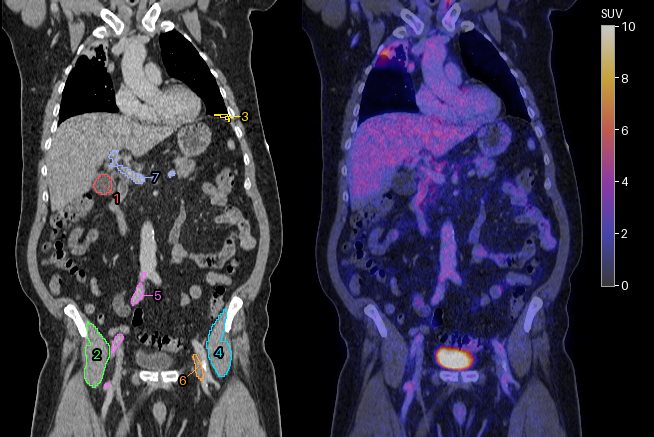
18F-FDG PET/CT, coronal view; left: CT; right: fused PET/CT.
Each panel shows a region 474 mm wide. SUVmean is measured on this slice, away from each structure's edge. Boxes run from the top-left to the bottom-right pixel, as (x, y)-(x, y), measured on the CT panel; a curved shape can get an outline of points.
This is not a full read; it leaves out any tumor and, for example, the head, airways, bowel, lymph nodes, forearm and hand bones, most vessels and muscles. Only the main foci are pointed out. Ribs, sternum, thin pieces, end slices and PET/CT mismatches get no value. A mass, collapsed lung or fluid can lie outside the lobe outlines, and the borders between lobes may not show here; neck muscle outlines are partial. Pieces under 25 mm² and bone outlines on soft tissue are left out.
The plane lies in the middle of the trunk.
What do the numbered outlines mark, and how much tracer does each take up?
1: gallbladder, mean SUV 0.9
2: right iliopsoas muscle, mean SUV 1.0
3: lower lobe of the left lung
4: left iliopsoas muscle, mean SUV 1.0
5: right iliac or femoral artery, mean SUV 2.8
6: left external iliac or femoral vein
7: portal or splenic vein, mean SUV 2.6
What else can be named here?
Bladder: (135, 351)-(171, 370); peak above the display maximum of SUV 10
Liver: (47, 113)-(175, 211); mean SUV 3.1
Lower lobe of the right lung: (58, 103)-(108, 123); mean SUV 0.7
Middle lobe of the right lung: (61, 79)-(117, 112); mean SUV 0.6
Upper lobe of the left lung: (159, 32)-(226, 113); mean SUV 0.4
Upper lobe of the right lung: (68, 66)-(109, 82) and (93, 51)-(100, 57); mean SUV 0.7
Pancreas: (175, 158)-(194, 177); mean SUV 2.3
Spleen: (227, 141)-(235, 149)
Stomach with its contents: (176, 122)-(210, 157); mean SUV 1.6
Left lobe of the thyroid: (129, 8)-(131, 16)
Right lobe of the thyroid: (125, 6)-(128, 16)
Heart muscle: outline (170, 84) (183, 84) (200, 99) (200, 112) (189, 123) (161, 123) (155, 119) (151, 112) (152, 107) (167, 118) (174, 118) (175, 120) (187, 118) (193, 112) (195, 103) (188, 93) (184, 91) (173, 91) (166, 95) (161, 93) (161, 90); mean SUV 2.0
Right atrium: (115, 86)-(150, 119); mean SUV 2.7
Left ventricle: (150, 92)-(194, 119); mean SUV 2.6
Right ventricle: (147, 114)-(155, 121)
Aorta: (121, 41)-(156, 100) and (139, 219)-(156, 271); mean SUV 2.8
Left external iliac or femoral artery: outline (192, 339) (196, 339) (205, 351) (205, 359) (210, 371) (210, 380) (204, 376) (201, 358) (192, 344); mean SUV 2.7
Left common iliac artery: (146, 268)-(160, 284); mean SUV 2.9
Right external iliac or femoral vein: (112, 343)-(123, 387); mean SUV 1.9
Pulmonary artery: (145, 62)-(160, 82); mean SUV 2.6
Left gluteus minimus: (231, 317)-(239, 327)
Right gluteus minimus: (70, 323)-(75, 335)
Left iliac bone: (225, 296)-(241, 331); mean SUV 1.8
Left pubic bone near the pubic tubercle: (161, 369)-(177, 382); mean SUV 2.3
Right iliac bone: outline (68, 304) (72, 304) (76, 309) (85, 328) (86, 337) (82, 337) (77, 324) (63, 310); mean SUV 1.9
Right pubic bone near the pubic tubercle: (139, 371)-(156, 382); mean SUV 2.3
Left clavicle: (142, 4)-(159, 31); mean SUV 2.1
Right clavicle: (101, 9)-(122, 33); mean SUV 1.8
Right ribs: (93, 26)-(105, 37) and (77, 45)-(81, 53) and (65, 66)-(70, 74) and (58, 83)-(64, 93) and (53, 105)-(58, 115) and (51, 122)-(55, 130) and (45, 139)-(50, 149) and (41, 165)-(45, 173) and (43, 191)-(47, 200)
Left ribs: (161, 21)-(172, 31) and (184, 34)-(191, 40) and (199, 53)-(205, 59) and (211, 69)-(217, 76) and (220, 86)-(224, 97) and (227, 107)-(233, 117) and (235, 128)-(240, 136) and (244, 154)-(248, 164) and (244, 178)-(250, 187)
Focal uptake in the chest, right of the midline, next to a right rib, at (79, 47)-(89, 59): SUV up to 6.4 here. Focal uptake in the lower neck, left of the midline, next to the left clavicle, at (145, 0)-(150, 3): SUV up to 5.2 here.